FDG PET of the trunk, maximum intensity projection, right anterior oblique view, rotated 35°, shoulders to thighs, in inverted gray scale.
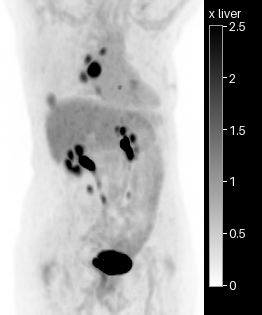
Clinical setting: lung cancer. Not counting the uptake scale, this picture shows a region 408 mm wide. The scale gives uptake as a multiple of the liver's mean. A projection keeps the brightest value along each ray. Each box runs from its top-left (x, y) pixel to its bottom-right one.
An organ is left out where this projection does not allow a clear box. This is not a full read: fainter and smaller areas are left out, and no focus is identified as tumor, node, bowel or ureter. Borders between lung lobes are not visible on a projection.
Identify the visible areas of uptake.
| Structure | Location | Uptake |
|---|---|---|
| heart | (95, 72) to (161, 113) | peak uptake 1.2 times the liver's mean |
| liver | (44, 98) to (141, 165) | projected value about 1.1 x the liver's mean |
| left kidney | (109, 124) to (146, 168) | peak above 2.5 times the liver's mean, the top of the scale |
| right kidney | (58, 143) to (92, 183) | peak above 2.5 times the liver's mean, the top of the scale |
| urinary bladder | (91, 249) to (134, 275) | peak above 2.5 times the liver's mean, the top of the scale |
A focus of increased uptake lies in the chest, near the midline, at (86, 59) to (102, 78); peak above 2.5 times the liver's mean, the top of the scale. Focal uptake in the chest, near the midline, at (98, 47) to (107, 55): peak uptake 2.1 times the liver's mean. Focal uptake in the right lung field, in or next to the right lower lobe, at (79, 72) to (88, 82): peak uptake 2.0 times the liver's mean.